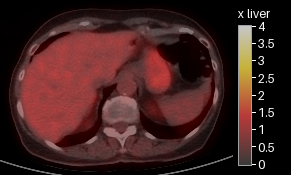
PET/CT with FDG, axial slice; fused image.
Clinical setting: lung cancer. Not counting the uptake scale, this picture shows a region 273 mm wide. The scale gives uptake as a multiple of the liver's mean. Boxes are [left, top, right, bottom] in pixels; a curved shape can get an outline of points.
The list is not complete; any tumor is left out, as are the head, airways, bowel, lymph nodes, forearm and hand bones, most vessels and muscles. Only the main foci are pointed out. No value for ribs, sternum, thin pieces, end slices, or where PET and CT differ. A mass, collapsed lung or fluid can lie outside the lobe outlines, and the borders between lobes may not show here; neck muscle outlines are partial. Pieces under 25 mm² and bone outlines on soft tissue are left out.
Lower chest and upper abdomen.
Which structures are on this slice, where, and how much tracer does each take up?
Outlined structures:
Liver: [22, 31, 136, 141]; mean uptake on this slice 1.0 times the whole liver's mean
Left lower lobe: outline 210,103 200,123 181,137 156,137 142,123 141,115 156,125 188,125 and [181, 34, 196, 40] and [202, 47, 207, 55]
Right lower lobe: outline 100,121 95,133 86,141 68,144 67,146 59,144 66,136 86,133 and [101, 86, 114, 105] and [37, 43, 46, 51]
Right middle lobe: [45, 34, 63, 43]
Spleen: [159, 81, 210, 125]; mean uptake 0.7 times the liver's
Stomach: [130, 49, 170, 93]; mean uptake 1.1 times the liver's
Aorta: [116, 78, 136, 94]; mean uptake 0.7 times the liver's
Inferior vena cava: [95, 79, 104, 87]
Left deep back muscles: [127, 136, 172, 155]; mean uptake 0.5 times the liver's
Right deep back muscles: [74, 139, 117, 156]; mean uptake 0.5 times the liver's
Vertebrae (parts of two levels): [103, 97, 137, 120] and [105, 129, 135, 145]
Right ribs: [29, 45, 37, 54] and [19, 71, 23, 80] and [17, 102, 22, 117] and [87, 136, 96, 143] and [46, 141, 61, 150]
Left ribs: [200, 39, 209, 47] and [212, 61, 217, 70] and [213, 90, 217, 103] and [184, 128, 198, 139] and [145, 133, 154, 138]